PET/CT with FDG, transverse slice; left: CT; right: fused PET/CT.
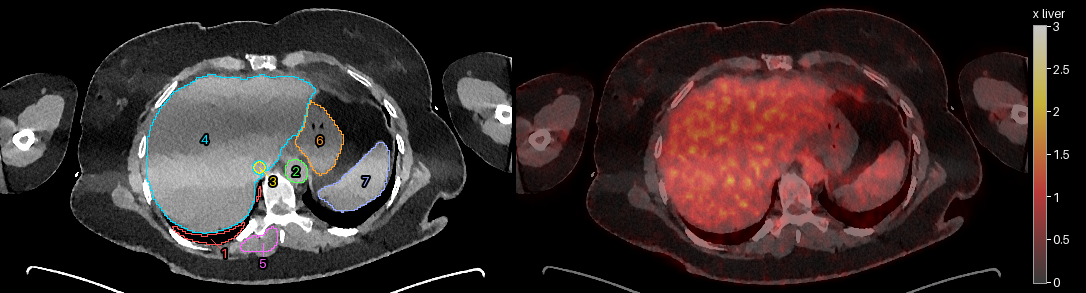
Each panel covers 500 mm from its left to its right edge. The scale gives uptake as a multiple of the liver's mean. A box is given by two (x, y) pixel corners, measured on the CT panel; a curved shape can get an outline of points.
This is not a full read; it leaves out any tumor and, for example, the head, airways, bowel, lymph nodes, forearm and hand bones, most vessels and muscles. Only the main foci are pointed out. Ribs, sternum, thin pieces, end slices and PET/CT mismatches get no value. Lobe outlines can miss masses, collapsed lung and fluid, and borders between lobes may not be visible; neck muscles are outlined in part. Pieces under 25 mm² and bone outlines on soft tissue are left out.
Level of the lung bases and upper abdomen.
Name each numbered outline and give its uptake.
1: right lower lobe
2: aorta, mean uptake 1.0 times the liver's
3: inferior vena cava
4: liver, mean uptake on this slice 1.0 times the whole liver's mean
5: right deep back muscles, mean uptake 0.2 times the liver's
6: stomach, mean uptake 0.5 times the liver's
7: spleen, mean uptake 0.6 times the liver's
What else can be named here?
Left lower lobe: outline (394, 171) (395, 182) (386, 201) (369, 218) (352, 227) (339, 227) (324, 221) (302, 198) (305, 191) (309, 191) (311, 198) (325, 210) (354, 213) (375, 202) (387, 190)
Left deep back muscles: (286, 225)-(330, 248); mean uptake 0.2 times the liver's
Left humerus: (496, 104)-(511, 123); mean uptake 0.3 times the liver's
Right humerus: (12, 130)-(34, 150); mean uptake 0.3 times the liver's
Sternum: (249, 56)-(275, 69)
Vertebrae (parts of two levels): (262, 174)-(295, 209) and (255, 213)-(311, 236) and (281, 233)-(283, 242); mean uptake 0.7 times the liver's
Right ribs: (154, 83)-(176, 108) and (138, 137)-(145, 159) and (143, 181)-(151, 205) and (237, 218)-(258, 240) and (171, 231)-(207, 250)
Left ribs: (349, 71)-(371, 87) and (385, 100)-(396, 117) and (397, 135)-(404, 153) and (386, 178)-(399, 208) and (326, 226)-(356, 236)